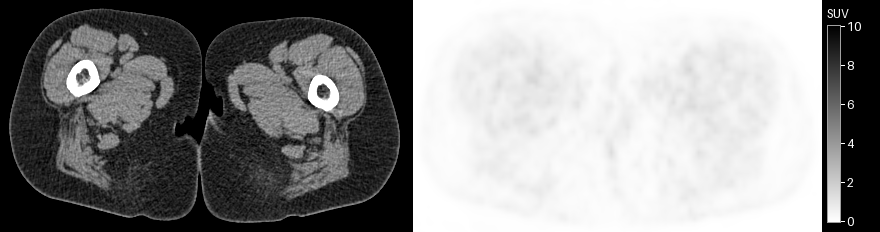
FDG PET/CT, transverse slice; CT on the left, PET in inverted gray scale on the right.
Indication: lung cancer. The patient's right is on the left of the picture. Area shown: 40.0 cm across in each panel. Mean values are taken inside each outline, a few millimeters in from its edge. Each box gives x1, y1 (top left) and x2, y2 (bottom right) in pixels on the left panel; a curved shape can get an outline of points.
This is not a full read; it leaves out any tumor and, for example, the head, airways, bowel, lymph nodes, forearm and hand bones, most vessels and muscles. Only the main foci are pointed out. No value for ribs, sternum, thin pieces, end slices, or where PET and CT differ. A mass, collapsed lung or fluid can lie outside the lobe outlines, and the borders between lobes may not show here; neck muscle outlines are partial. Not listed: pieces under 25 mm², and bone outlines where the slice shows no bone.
Level of the upper thighs, below the pelvic bones.
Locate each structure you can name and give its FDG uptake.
Structures:
Left gluteus maximus: x1=296 y1=136 x2=344 y2=188; SUVmean about 0.6
Right gluteus maximus: x1=65 y1=122 x2=105 y2=182; SUVmean about 0.6
Left femur: x1=308 y1=75 x2=338 y2=110; SUVmean about 0.7
Right femur: x1=66 y1=60 x2=99 y2=96; SUVmean about 0.8